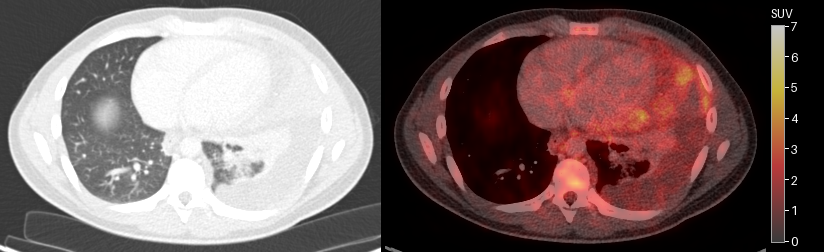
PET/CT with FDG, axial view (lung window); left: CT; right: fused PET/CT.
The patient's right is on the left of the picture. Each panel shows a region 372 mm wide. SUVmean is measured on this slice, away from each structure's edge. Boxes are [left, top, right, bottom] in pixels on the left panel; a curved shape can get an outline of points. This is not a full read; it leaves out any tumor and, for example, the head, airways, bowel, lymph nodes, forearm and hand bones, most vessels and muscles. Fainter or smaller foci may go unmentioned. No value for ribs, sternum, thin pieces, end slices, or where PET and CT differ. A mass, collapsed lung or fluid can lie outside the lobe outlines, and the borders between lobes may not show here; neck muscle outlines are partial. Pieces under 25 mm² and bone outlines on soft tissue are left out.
Thoracic level.
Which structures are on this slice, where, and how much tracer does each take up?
Left lower lobe: [201, 141, 240, 192] and [241, 160, 264, 177] and [225, 144, 243, 152]. Right lower lobe [61, 99, 171, 203]: SUVmean 0.6. The right middle lobe is at [61, 36, 160, 118], SUVmean 0.4. Myocardium outline 241,47 257,48 267,54 273,67 270,92 247,120 230,127 218,127 215,121 242,110 257,95 264,80 260,59 246,53 229,61 216,75 192,87 188,93 184,92 184,84 195,71 215,57: SUVmean 1.8. The left atrium is at [171, 96, 213, 124], SUVmean 1.5. Right atrium [132, 61, 182, 126]: SUVmean 1.4. The left ventricle is at [188, 54, 263, 120], SUVmean 1.7. Right ventricle [154, 37, 243, 87]: SUVmean 1.4. Aorta, [180, 137, 200, 156], SUVmean 1.8. Inferior vena cava at [161, 114, 171, 126]. Left deep back muscles, [189, 211, 233, 233], SUVmean 0.9. Right deep back muscles [140, 208, 180, 230]: SUVmean 1.0. Left scapula: [333, 142, 343, 159]. The right scapula is at [34, 133, 50, 162]. Sternum: [183, 23, 214, 34]. Vertebrae (parts of two levels): [169, 159, 203, 206] and [177, 208, 190, 221]. Right ribs: [101, 33, 119, 41] and [55, 79, 65, 100] and [52, 117, 60, 138] and [63, 157, 79, 189] and outline 165,185 168,187 167,195 150,209 123,210 114,207 145,201. Left ribs at [312, 65, 327, 90] and [321, 108, 330, 132] and [306, 148, 320, 181] and outline 205,189 226,207 270,213 253,220 217,213 203,198.
A focus of increased uptake lies in the chest, left of the midline, next to the myocardium, at [245, 113, 263, 129]; peak SUV 4.2 in this picture. There is a focus of increased uptake in the chest, left of the midline, next to a left rib (peak SUV 3.9 in this picture), at [289, 65, 312, 86]. Focal uptake in the chest, left of the midline, next to a left rib, at [315, 78, 324, 111]: peak SUV 3.7 in this picture. There is a focus of increased uptake in the chest, left of the midline (peak SUV 3.2 in this picture), at [274, 105, 287, 118]. A focus of increased uptake lies in the chest, left of the midline, next to the myocardium, at [268, 103, 272, 109]; peak SUV 3.0 in this picture.